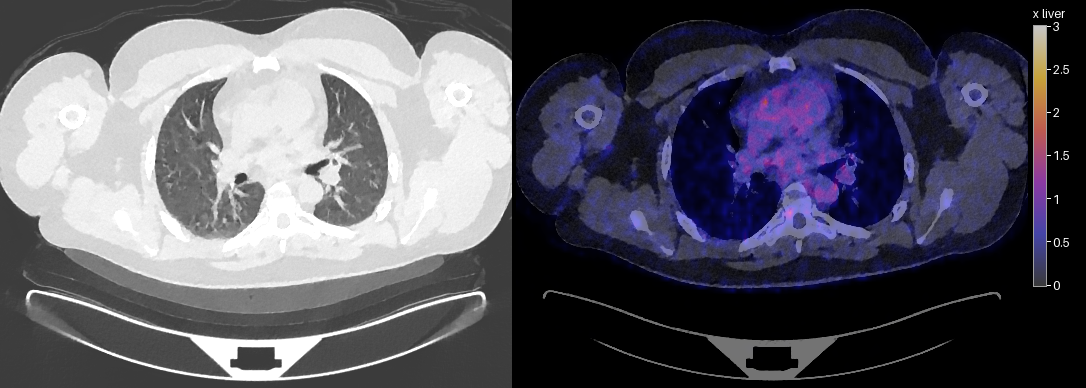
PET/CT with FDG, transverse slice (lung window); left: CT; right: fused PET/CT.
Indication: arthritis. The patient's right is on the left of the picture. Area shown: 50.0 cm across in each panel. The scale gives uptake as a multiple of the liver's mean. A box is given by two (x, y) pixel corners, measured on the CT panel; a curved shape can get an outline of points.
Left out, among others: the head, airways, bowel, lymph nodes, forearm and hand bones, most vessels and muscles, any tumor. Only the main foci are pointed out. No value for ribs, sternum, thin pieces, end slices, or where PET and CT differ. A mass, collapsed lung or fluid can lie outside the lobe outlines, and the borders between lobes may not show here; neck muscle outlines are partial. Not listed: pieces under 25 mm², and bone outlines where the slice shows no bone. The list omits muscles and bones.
Chest.
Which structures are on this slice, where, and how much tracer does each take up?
Left lower lobe, (313, 179)-(381, 226), mean uptake 0.3 times the liver's. Right lower lobe (167, 182)-(264, 240): mean uptake 0.3 times the liver's. Right middle lobe: (183, 132)-(221, 186). Left upper lobe (322, 73)-(389, 195): mean uptake 0.3 times the liver's. Right upper lobe (153, 78)-(226, 209): mean uptake 0.2 times the liver's. Left atrium at (263, 151)-(283, 168). Right atrium at (232, 109)-(239, 124). Aorta (242, 104)-(275, 135) and (298, 179)-(323, 204): mean uptake 0.9 times the liver's. Junction of the right ventricular outflow tract and the main pulmonary artery, (272, 83)-(310, 127), mean uptake 0.8 times the liver's. The pulmonary artery is at (223, 162)-(245, 176) and (331, 171)-(336, 179).